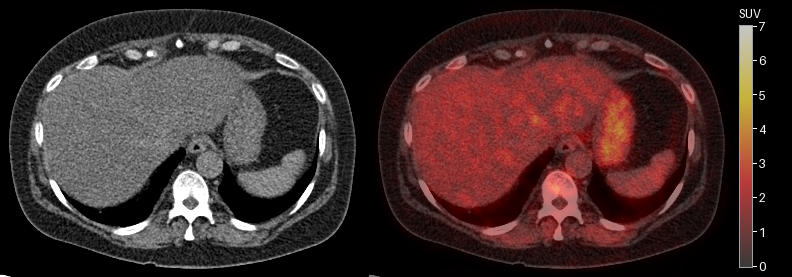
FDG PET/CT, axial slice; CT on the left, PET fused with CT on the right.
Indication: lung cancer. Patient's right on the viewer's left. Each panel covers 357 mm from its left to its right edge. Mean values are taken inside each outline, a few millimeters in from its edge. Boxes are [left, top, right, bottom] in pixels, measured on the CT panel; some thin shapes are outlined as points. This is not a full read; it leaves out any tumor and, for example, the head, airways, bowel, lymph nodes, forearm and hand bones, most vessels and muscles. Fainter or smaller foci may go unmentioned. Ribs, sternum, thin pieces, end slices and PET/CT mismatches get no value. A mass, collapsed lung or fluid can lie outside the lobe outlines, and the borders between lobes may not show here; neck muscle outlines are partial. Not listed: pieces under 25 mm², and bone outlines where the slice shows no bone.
Level of the lung bases and upper abdomen.
Liver [42, 56, 243, 206]: SUVmean about 1.9. Left lower lobe outline 315,158 314,172 303,192 288,208 264,220 245,221 236,217 219,192 226,164 235,183 248,195 278,198 291,192 307,175: SUVmean about 0.6. Right lower lobe outline 179,150 183,150 183,157 161,188 151,212 141,220 124,226 102,223 85,215 73,203 99,212 132,204 144,195 156,173: SUVmean about 0.7. The spleen is at [238, 150, 304, 194], SUVmean about 1.7. Stomach, [224, 84, 266, 163], SUVmean about 2.9. Aorta [196, 152, 223, 177]: SUVmean about 1.4. The inferior vena cava is at [158, 138, 177, 152]. Left deep back muscles [195, 221, 244, 243]: SUVmean about 1.4. Right deep back muscles, [135, 219, 184, 244], SUVmean about 1.3. Vertebrae (parts of two levels), [168, 170, 214, 223] and [185, 225, 192, 238], SUVmean about 2.2. Right ribs at [78, 56, 95, 69] and [47, 75, 61, 91] and [36, 124, 41, 144] and [50, 181, 70, 208] and [116, 221, 148, 234]. Left ribs at [276, 55, 298, 67] and [313, 84, 324, 103] and [319, 130, 324, 155] and [290, 184, 312, 214] and [230, 219, 254, 229].